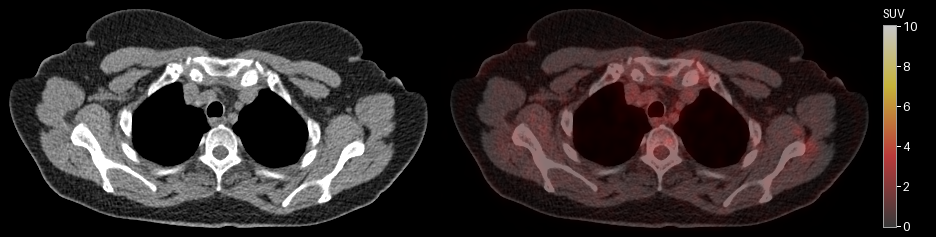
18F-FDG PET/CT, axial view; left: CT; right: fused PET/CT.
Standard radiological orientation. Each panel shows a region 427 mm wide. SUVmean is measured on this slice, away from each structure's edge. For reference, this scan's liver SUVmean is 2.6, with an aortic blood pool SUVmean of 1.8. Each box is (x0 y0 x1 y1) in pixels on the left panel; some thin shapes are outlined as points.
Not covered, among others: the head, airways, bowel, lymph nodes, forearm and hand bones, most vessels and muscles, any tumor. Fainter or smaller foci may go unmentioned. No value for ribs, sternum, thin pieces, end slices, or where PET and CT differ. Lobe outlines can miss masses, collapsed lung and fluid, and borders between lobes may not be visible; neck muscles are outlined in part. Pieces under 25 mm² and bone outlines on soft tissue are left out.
Chest.
Outlined structures:
- Upper lobe of the left lung: (234 91 307 167); mean SUV 0.4, well below the liver
- Upper lobe of the right lung: (132 83 208 164); mean SUV 0.4, well below the liver
- Left paraspinal muscles: (225 168 254 191); mean SUV 0.6
- Right paraspinal muscles: (183 166 214 190); mean SUV 0.6
- Left clavicle: (241 69 259 86)
- Right clavicle: (188 68 203 80)
- Left scapula: outline 355,140 362,143 363,151 350,157 331,181 328,200 318,202 321,188 317,183 310,183 284,205 288,196 302,184 320,180 328,174 342,150; mean SUV 0.8
- Right scapula: outline 79,124 89,129 106,156 142,176 153,189 131,173 113,167 108,173 112,191 107,191 90,152 72,141 72,133; mean SUV 0.9
- Sternum: (193 57 251 76)
- Vertebra: (200 126 240 181); mean SUV 1.4
- Right ribs: outline 174,65 180,66 177,78 148,94 149,89 168,70 168,66 170,68 and (120 111 131 134) and (123 145 137 161) and (160 169 175 173)
- Left ribs: (268 74 290 104) and (308 122 319 144) and (301 151 314 167) and (263 171 277 176)